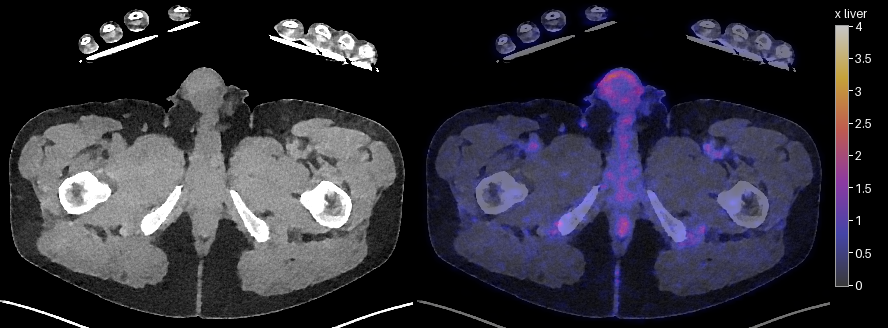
18F-FDG PET/CT, transverse slice; left: CT; right: fused PET/CT.
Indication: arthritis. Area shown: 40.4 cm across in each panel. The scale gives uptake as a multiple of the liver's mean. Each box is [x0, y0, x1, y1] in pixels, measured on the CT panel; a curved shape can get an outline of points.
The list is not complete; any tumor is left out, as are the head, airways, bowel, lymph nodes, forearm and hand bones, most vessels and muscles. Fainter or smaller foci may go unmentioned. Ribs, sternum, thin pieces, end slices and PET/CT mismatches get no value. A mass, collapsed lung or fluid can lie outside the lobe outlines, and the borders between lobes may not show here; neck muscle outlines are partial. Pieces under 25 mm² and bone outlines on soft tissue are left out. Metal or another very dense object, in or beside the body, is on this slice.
Pelvic level.
[{"structure": "left gluteus maximus", "location": "[241, 238, 362, 291]", "uptake": "about 0.3 x liver"}, {"structure": "right gluteus maximus", "location": "[46, 221, 165, 284]", "uptake": "about 0.2 x liver"}, {"structure": "left ischiopubic ramus and ischium", "location": "outline 231,191 238,194 250,212 266,225 267,236 262,241 243,222 231,198", "uptake": "about 0.6 x liver"}, {"structure": "right ischiopubic ramus and ischium", "location": "outline 176,188 180,193 163,221 152,232 145,233 142,230 145,217 156,210", "uptake": "about 0.6 x liver"}, {"structure": "left femur", "location": "[302, 180, 352, 225]", "uptake": "about 0.3 x liver"}, {"structure": "right femur", "location": "[59, 171, 109, 213]", "uptake": "about 0.3 x liver"}]
There is increased uptake outside the named organs at [191, 74, 199, 78] (up to 2.3 x liver).